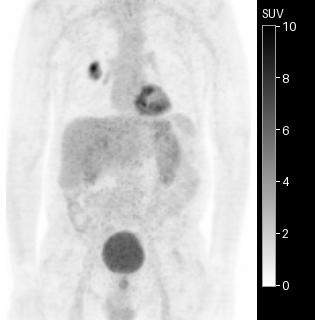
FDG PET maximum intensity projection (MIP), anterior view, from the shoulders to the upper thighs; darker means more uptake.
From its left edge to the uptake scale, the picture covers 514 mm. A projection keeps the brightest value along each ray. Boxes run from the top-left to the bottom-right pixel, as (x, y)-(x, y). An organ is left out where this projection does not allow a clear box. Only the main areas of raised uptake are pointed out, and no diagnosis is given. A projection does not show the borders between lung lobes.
From top to bottom:
Heart: (108, 71)-(175, 119); peak SUV 7.8 in this picture
Spleen: (159, 113)-(195, 155); projected value about SUV 1.7
Liver: (58, 115)-(155, 194); projected value about SUV 2.7
Left kidney: (149, 124)-(185, 189); peak SUV 4.4 in this picture
Right kidney: (74, 133)-(112, 189); peak SUV 4.8 in this picture
Urinary bladder: (100, 230)-(145, 275); peak SUV 7.0 in this picture
A focus of increased uptake lies in the right lung field, in or next to the right lower lobe, at (87, 61)-(101, 80); peak SUV 9.3 in this picture.